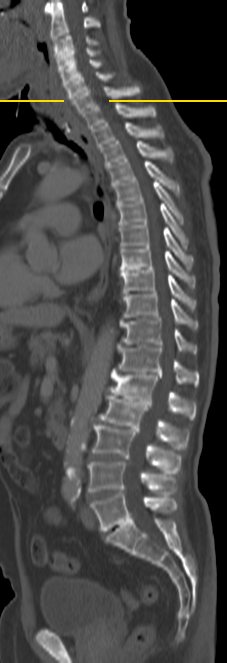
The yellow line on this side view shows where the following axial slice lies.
The slice is at C7.
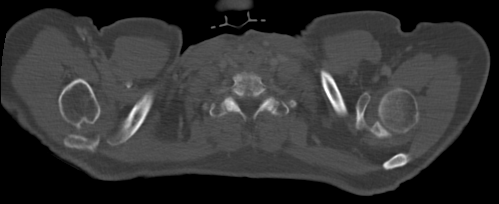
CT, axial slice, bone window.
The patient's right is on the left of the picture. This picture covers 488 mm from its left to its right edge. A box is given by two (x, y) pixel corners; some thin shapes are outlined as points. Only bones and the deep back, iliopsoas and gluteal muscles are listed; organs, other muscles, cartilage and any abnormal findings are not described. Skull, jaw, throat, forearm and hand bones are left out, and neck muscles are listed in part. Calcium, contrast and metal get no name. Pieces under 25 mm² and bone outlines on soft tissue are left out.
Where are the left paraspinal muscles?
At (257, 115)-(285, 146).
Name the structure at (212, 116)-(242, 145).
Right paraspinal muscles.
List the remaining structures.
Part of T1: (264, 98)-(288, 115) and (209, 103)-(227, 115)
Left humerus: (378, 88)-(418, 133)
Left clavicle: (320, 68)-(346, 114)
Left scapula: outline (365, 96) (368, 97) (364, 110) (365, 121) (372, 124) (378, 119) (394, 135) (381, 138) (366, 129) (353, 128) (357, 103) and (383, 153)-(409, 169)
Left rib 1: (287, 100)-(296, 106)
C7: (231, 73)-(265, 95) and (224, 96)-(245, 119) and (252, 103)-(271, 119) and (214, 89)-(227, 92)
Right scapula: (64, 132)-(97, 152)
Right clavicle: outline (151, 89) (154, 96) (143, 121) (129, 137) (113, 143) (136, 103)
Right humerus: (57, 78)-(101, 131)